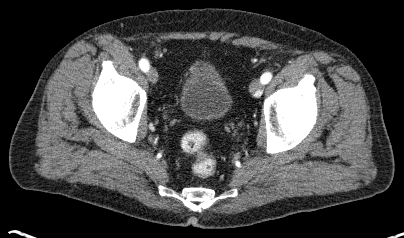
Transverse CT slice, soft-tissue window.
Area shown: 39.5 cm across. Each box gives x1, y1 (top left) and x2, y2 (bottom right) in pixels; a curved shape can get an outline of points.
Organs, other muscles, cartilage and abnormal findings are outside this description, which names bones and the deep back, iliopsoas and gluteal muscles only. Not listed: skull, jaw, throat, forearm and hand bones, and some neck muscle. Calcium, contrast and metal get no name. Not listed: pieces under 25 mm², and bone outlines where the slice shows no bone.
Pelvic level.
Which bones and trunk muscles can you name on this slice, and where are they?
Anatomy:
Left ilium and acetabulum: x1=264 y1=74 x2=317 y2=153
Right ilium and acetabulum: x1=93 y1=62 x2=146 y2=142
Sacrum: x1=159 y1=186 x2=237 y2=210
Left gluteus maximus: x1=232 y1=153 x2=371 y2=209
Right gluteus maximus: x1=38 y1=125 x2=158 y2=204
Left gluteus medius: x1=313 y1=83 x2=365 y2=158
Right gluteus medius: x1=44 y1=62 x2=81 y2=138
Left gluteus minimus: outline 324,86 329,86 335,94 334,116 314,144 301,148 321,112
Right gluteus minimus: outline 85,65 88,65 89,101 103,130 87,121 76,102 75,85
Left iliopsoas: x1=270 y1=56 x2=318 y2=88
Right iliopsoas: x1=104 y1=40 x2=141 y2=81